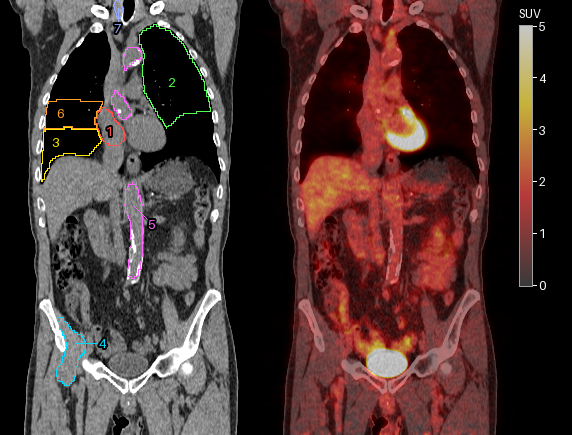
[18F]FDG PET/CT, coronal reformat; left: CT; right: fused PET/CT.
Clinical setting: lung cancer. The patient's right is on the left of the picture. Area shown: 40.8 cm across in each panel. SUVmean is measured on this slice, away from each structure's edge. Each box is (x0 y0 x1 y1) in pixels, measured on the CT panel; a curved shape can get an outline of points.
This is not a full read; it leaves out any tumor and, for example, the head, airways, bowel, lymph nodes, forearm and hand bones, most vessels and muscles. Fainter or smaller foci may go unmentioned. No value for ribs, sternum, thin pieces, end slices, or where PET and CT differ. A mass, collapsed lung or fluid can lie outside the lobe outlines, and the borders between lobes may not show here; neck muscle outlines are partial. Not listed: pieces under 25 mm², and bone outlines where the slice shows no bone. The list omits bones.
The plane lies in the middle of the trunk.
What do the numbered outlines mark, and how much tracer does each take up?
1: right atrium, mean SUV 1.5
2: upper lobe of the left lung, mean SUV 0.4
3: lower lobe of the right lung, mean SUV 0.3
4: right iliopsoas muscle, mean SUV 0.8
5: aorta, mean SUV 1.7
6: middle lobe of the right lung, mean SUV 0.4
7: right lobe of the thyroid, mean SUV 1.6
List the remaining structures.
Left adrenal: (147 195 157 207)
Bladder: (109 351 147 376); peak above the display maximum of SUV 5
Left kidney: (171 229 184 252)
Liver: (42 156 107 239) and (115 176 122 188); mean SUV 2.3
Lower lobe of the left lung: (141 112 219 179); mean SUV 0.3
Upper lobe of the right lung: (50 32 108 100); mean SUV 0.5
Pancreas: (102 217 108 228) and (170 195 179 198)
Stomach with its contents: (146 157 192 196); mean SUV 0.8
Left lobe of the thyroid: (131 0 143 21); mean SUV 1.6
Heart muscle: outline 150,114 157,116 162,122 167,131 167,141 160,149 144,151 134,147 130,137 131,135 135,141 141,144 156,144 160,141 160,129 152,121 146,119 146,116; above the display maximum of SUV 5
Left atrium: (127 114 145 134)
Left ventricle: (132 120 159 143); mean SUV 4.3
Left common iliac artery: (132 279 137 282)
Left external iliac artery: (162 332 165 338)
Right external iliac artery: (86 334 91 342)
Right common iliac artery: (125 279 131 284)
Left external iliac or femoral vein: (160 337 165 350)
Right external iliac or femoral vein: (87 339 93 353)
IVC: (102 144 124 265); mean SUV 1.6
Pulmonary artery: (122 79 140 98); mean SUV 2.0
Left gluteus medius: (209 309 224 357); mean SUV 0.8
Left gluteus minimus: (202 313 215 361); mean SUV 0.8
Right gluteus minimus: (43 319 49 342)
Left iliopsoas muscle: (162 298 201 348) and (183 371 204 393); mean SUV 0.8